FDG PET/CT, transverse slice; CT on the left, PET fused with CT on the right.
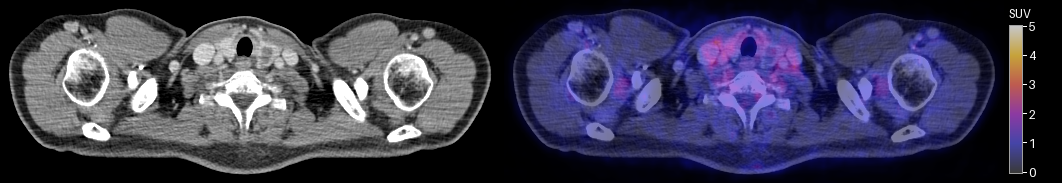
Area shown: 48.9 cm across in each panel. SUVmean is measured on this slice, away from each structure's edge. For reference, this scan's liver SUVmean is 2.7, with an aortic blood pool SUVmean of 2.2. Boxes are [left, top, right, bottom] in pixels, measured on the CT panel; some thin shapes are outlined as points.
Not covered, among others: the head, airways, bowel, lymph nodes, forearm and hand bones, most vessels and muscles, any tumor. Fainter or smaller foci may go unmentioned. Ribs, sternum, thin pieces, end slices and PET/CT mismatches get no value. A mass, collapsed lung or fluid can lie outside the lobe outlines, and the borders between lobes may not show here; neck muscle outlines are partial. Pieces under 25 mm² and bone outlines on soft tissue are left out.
Level of the lower cervical spine.
Left thyroid lobe: [270, 46, 279, 60] and [259, 42, 264, 48]. Right thyroid lobe, [217, 37, 235, 60], SUVmean about 1.9, below the liver. The left deep back muscles (part) are at [253, 109, 283, 140], SUVmean about 0.9. The right deep back muscles (part) are at [205, 109, 233, 137], SUVmean about 0.9. Left clavicle [333, 79, 367, 120]: SUVmean about 0.7. Right clavicle [130, 78, 157, 111]: SUVmean about 0.7. Left humerus, [383, 53, 432, 110], SUVmean about 0.5. Right humerus [63, 49, 109, 105]: SUVmean about 0.5. The left scapula is at [388, 125, 419, 142] and [353, 79, 367, 108], SUVmean about 0.6. Right scapula, [82, 122, 108, 140] and [127, 71, 139, 100], SUVmean about 0.6. Vertebrae (parts of two levels), outline 237,72 250,72 261,83 281,87 278,92 267,86 261,87 260,94 269,95 270,100 253,110 247,128 242,128 233,110 217,102 214,96 217,93 229,96 244,121 248,107 261,95 255,91 227,91 224,85 207,86 208,83 223,83 and [201, 95, 210, 103] and [273, 99, 284, 108], SUVmean about 1.2.